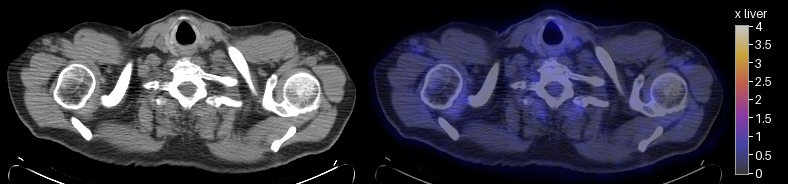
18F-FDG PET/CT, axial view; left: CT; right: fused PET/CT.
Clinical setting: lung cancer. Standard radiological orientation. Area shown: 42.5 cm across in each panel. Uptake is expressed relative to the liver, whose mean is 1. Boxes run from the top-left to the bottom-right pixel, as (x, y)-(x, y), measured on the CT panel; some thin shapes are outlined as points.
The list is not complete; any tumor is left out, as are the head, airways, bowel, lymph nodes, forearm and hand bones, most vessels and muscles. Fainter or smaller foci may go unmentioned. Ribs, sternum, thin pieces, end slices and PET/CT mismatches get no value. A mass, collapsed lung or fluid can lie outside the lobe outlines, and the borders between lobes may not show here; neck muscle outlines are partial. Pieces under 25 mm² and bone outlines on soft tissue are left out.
The slice passes through the thoracic inlet.
[{"structure": "left thyroid lobe", "location": "(201, 35)-(203, 43)"}, {"structure": "right thyroid lobe", "location": "(165, 35)-(175, 53)"}, {"structure": "left deep back muscles", "location": "(193, 102)-(216, 133)"}, {"structure": "right deep back muscles", "location": "(157, 98)-(181, 129)"}, {"structure": "left clavicle", "location": "outline (230, 48) (235, 49) (242, 56) (253, 88) (233, 60)"}, {"structure": "right clavicle", "location": "outline (127, 68) (127, 84) (120, 99) (107, 107) (98, 104) (102, 96) (110, 94) (115, 89)"}, {"structure": "left humerus", "location": "(283, 72)-(320, 115)"}, {"structure": "right humerus", "location": "(54, 64)-(94, 108)"}, {"structure": "left scapula", "location": "outline (273, 77) (276, 80) (271, 92) (273, 100) (276, 103) (284, 101) (296, 115) (282, 116) (262, 106) (261, 99) and (272, 126)-(295, 150)"}, {"structure": "right scapula", "location": "(71, 117)-(90, 138)"}, {"structure": "vertebrae (parts of three levels)", "location": "(170, 60)-(198, 75) and (156, 75)-(205, 108) and (207, 96)-(219, 106) and (157, 99)-(163, 103)"}, {"structure": "right rib", "location": "(143, 80)-(159, 88)"}, {"structure": "left ribs", "location": "(201, 71)-(237, 85) and (216, 96)-(242, 106)"}]